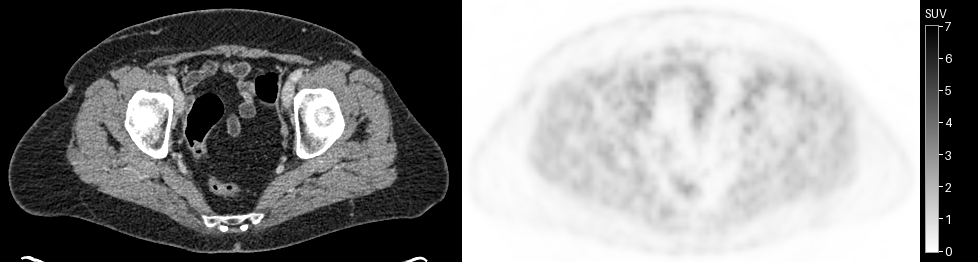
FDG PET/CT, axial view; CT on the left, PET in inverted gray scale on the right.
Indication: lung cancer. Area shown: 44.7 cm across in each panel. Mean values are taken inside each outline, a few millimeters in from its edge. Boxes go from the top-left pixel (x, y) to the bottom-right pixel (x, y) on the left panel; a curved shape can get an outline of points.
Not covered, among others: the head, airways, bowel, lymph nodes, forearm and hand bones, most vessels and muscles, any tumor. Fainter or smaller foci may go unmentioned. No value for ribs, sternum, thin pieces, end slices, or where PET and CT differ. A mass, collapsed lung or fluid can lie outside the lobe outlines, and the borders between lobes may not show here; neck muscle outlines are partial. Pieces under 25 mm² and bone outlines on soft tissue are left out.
The slice passes through the pelvis.
Structures:
- Left external iliac or femoral artery: (290, 69) to (302, 80)
- Right external iliac or femoral artery: (166, 75) to (177, 86)
- Left external iliac or femoral vein: (281, 78) to (294, 106)
- Right external iliac or femoral vein: (175, 87) to (185, 112)
- Left gluteus maximus: outline (389, 149) (391, 177) (383, 185) (324, 203) (285, 222) (270, 220) (270, 214) (287, 197) (324, 173); mean SUV 1.1
- Right gluteus maximus: outline (76, 149) (107, 166) (129, 170) (172, 190) (191, 207) (199, 218) (199, 225) (190, 228) (160, 209) (115, 196) (87, 182) (73, 163); mean SUV 1.1
- Left gluteus medius: outline (366, 92) (376, 92) (382, 100) (389, 148) (362, 159) (338, 160) (326, 165) (363, 132) (366, 125) (363, 95); mean SUV 1.2
- Right gluteus medius: (75, 95) to (120, 163) and (140, 166) to (149, 172); mean SUV 1.2
- Left gluteus minimus: outline (354, 103) (359, 106) (359, 125) (336, 152) (327, 156) (326, 153) (343, 131); mean SUV 1.2
- Right gluteus minimus: outline (109, 97) (114, 101) (120, 123) (137, 151) (118, 142) (107, 128) (104, 106); mean SUV 1.1
- Left iliopsoas muscle: (301, 66) to (343, 86); mean SUV 1.4
- Right iliopsoas muscle: (120, 69) to (168, 91); mean SUV 1.4
- Left iliac bone and acetabulum: (293, 89) to (343, 159); mean SUV 0.8
- Right iliac bone and acetabulum: (126, 90) to (172, 157); mean SUV 1.1
- Sacrum: (203, 214) to (262, 231)
- Left femur: (322, 112) to (328, 121)